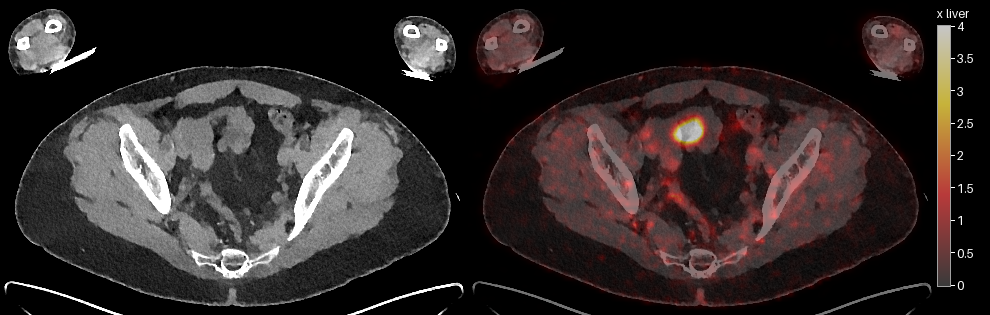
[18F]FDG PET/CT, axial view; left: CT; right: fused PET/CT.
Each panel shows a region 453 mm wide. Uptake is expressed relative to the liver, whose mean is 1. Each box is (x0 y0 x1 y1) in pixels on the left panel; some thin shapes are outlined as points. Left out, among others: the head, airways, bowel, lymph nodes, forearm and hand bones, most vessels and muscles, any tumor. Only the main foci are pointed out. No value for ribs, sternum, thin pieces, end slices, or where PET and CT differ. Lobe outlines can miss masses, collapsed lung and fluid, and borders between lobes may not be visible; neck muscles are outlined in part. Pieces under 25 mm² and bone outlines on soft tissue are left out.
Pelvic level.
[{"structure": "left external iliac artery", "location": "(285 134 295 144)"}, {"structure": "right external iliac artery", "location": "(171 128 181 138)"}, {"structure": "left external iliac vein", "location": "(277 144 292 166)"}, {"structure": "right external iliac vein", "location": "(176 139 190 158)"}, {"structure": "left gluteus maximus", "location": "outline 377,204 386,205 386,210 381,220 367,229 320,247 290,266 277,267 274,264 277,254 317,225 346,216 357,208", "uptake": "mean uptake 0.2 times the liver's"}, {"structure": "right gluteus maximus", "location": "outline 79,197 115,205 126,214 169,234 187,251 195,269 182,269 156,250 94,223 80,210", "uptake": "mean uptake 0.2 times the liver's"}, {"structure": "left gluteus medius", "location": "(322 134 395 213)", "uptake": "mean uptake 0.3 times the liver's"}, {"structure": "right gluteus medius", "location": "outline 90,133 95,136 99,155 110,175 137,204 152,211 152,215 145,215 122,201 99,200 77,190 70,144", "uptake": "mean uptake 0.3 times the liver's"}, {"structure": "left gluteus minimus", "location": "outline 365,130 376,134 366,158 349,178 330,189 331,182 353,155 354,139", "uptake": "mean uptake 0.5 times the liver's"}, {"structure": "right gluteus minimus", "location": "outline 103,125 110,125 115,131 119,158 138,184 142,196 119,180 106,161 99,135", "uptake": "mean uptake 0.3 times the liver's"}, {"structure": "left iliopsoas", "location": "(291 110 355 169)", "uptake": "mean uptake 0.2 times the liver's"}, {"structure": "right iliopsoas", "location": "(117 108 172 167)", "uptake": "mean uptake 0.3 times the liver's"}, {"structure": "left ilium", "location": "outline 344,127 353,132 348,162 320,196 303,228 289,240 295,228 295,204 304,176", "uptake": "mean uptake 0.4 times the liver's"}, {"structure": "right ilium", "location": "(119 123 170 214)", "uptake": "mean uptake 0.4 times the liver's"}, {"structure": "sacrum", "location": "(192 249 277 278)", "uptake": "mean uptake 0.3 times the liver's"}]
There is increased uptake at (205 118 235 144) (peak above 4 times the liver's mean, the top of the scale).